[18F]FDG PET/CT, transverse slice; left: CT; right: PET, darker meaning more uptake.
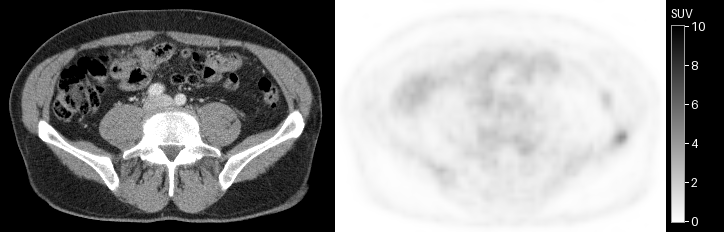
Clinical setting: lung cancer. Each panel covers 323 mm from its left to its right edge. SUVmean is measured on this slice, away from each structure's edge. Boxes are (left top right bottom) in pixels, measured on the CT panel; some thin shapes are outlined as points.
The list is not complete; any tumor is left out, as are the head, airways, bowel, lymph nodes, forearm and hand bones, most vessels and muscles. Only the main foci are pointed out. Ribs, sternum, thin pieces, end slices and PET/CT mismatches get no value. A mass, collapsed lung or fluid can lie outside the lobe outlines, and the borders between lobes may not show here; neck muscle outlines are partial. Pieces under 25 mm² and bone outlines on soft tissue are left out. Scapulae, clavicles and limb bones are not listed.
Level of the iliac crests.
On this slice:
Left iliac artery: (174 93 186 104)
Right iliac artery: (147 84 163 96)
Left iliac vein: (157 96 172 106)
Right iliac vein: (144 97 156 112)
Left deep back muscles: (177 168 216 209); SUVmean 0.8
Right deep back muscles: (122 165 166 209); SUVmean 0.8
Left gluteus medius: outline 287,139 292,139 293,146 280,161 255,178 237,180 239,173 253,159; SUVmean 0.8
Right gluteus medius: outline 50,147 66,151 89,165 100,181 94,183 68,169 51,153; SUVmean 0.5
Left psoas: (199 104 238 143); SUVmean 0.8
Left iliacus: (234 136 257 150)
Right psoas: (101 105 141 144); SUVmean 0.8
Right iliacus: (74 141 103 153)
Left hip bone: outline 294,110 303,117 301,132 253,156 236,173 232,183 222,189 219,174 228,159 270,139; SUVmean 1.3
Right hip bone: outline 40,119 77,150 109,157 118,177 115,190 110,189 101,174 86,161 42,140 37,133; SUVmean 1.2
Vertebra: outline 159,113 189,114 198,125 200,140 220,153 193,160 185,158 184,163 176,164 172,173 172,195 166,163 159,163 158,158 148,160 140,156 124,156 125,151 142,140 147,121; SUVmean 1.9